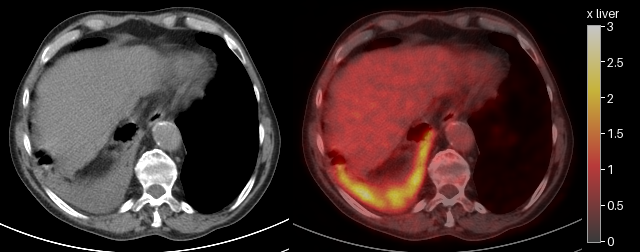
18F-FDG PET/CT, transverse slice; left: CT; right: fused PET/CT.
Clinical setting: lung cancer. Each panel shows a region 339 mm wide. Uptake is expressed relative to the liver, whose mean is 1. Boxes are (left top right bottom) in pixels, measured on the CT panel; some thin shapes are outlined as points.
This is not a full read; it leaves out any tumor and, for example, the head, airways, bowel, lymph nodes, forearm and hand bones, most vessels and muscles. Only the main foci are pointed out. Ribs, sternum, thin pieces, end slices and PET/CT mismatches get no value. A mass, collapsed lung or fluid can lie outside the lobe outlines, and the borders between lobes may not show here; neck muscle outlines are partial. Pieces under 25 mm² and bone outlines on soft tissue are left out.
Level of the lung bases and upper abdomen.
The liver is at (39 47 158 165), mean uptake on this slice 0.9 times the whole liver's mean. Left lower lobe (176 75 258 212): mean uptake 0.2 times the liver's. Right middle lobe: (79 39 102 46). Left upper lobe (198 33 257 114): mean uptake 0.2 times the liver's. Myocardium: (183 68 210 103). Right ventricle at (163 53 202 82). The aorta is at (152 121 181 150), mean uptake 0.6 times the liver's. The inferior vena cava is at (112 95 137 119), mean uptake 0.8 times the liver's. Left deep back muscles, (161 209 206 230), mean uptake 0.3 times the liver's. Right deep back muscles (106 210 150 230): mean uptake 0.4 times the liver's. Vertebrae (parts of three levels): (137 149 172 167) and (133 171 179 211) and (153 212 160 225). The right ribs are at (23 90 28 105) and (24 135 30 153) and outline 46,189 72,210 85,218 75,216 64,210 50,197 and (120 200 133 211). The left ribs are at (229 43 244 62) and (254 86 259 100) and (259 125 263 143) and (232 178 254 208) and (181 203 193 212).
Focal uptake in the lower chest or upper abdomen, right of the midline, at (59 186 80 200): peak uptake 2.7 times the liver's mean. A focus of increased uptake lies in the lower chest or upper abdomen, right of the midline, at (118 170 126 186); peak uptake 2.4 times the liver's mean. A focus of increased uptake lies in the lower chest or upper abdomen, right of the midline, at (97 191 108 202); peak uptake 2.2 times the liver's mean. Focal uptake in the lower chest or upper abdomen, right of the midline, at (128 148 131 155): peak uptake 2.1 times the liver's mean.